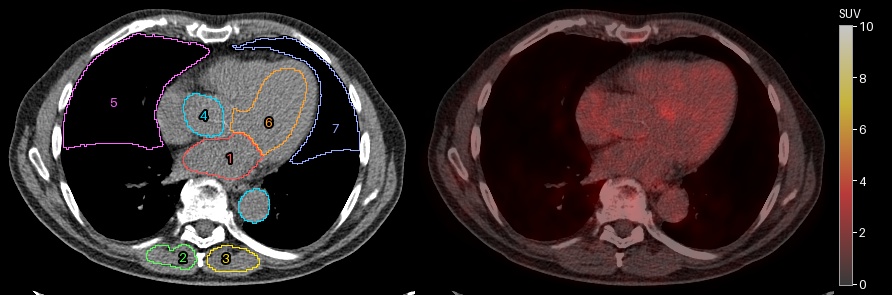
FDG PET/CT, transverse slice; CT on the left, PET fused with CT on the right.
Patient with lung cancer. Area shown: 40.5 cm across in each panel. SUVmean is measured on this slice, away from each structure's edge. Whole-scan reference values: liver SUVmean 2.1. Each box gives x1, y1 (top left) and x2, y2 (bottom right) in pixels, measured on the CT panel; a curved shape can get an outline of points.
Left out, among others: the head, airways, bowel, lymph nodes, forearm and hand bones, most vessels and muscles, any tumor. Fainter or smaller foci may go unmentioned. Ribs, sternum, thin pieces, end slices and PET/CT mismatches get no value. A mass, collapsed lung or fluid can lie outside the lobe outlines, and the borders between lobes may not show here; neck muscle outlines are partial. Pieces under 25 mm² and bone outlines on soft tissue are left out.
Thoracic level.
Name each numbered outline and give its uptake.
1: left atrium, SUVmean 1.5, below the liver
2: right deep back muscles, SUVmean 0.7
3: left deep back muscles, SUVmean 0.7
4: aorta, SUVmean 1.6, below the liver
5: right middle lobe, SUVmean 0.4, well below the liver
6: left ventricle, SUVmean 1.8, similar to the liver
7: left upper lobe, SUVmean 0.4, well below the liver
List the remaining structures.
Left lower lobe: x1=273 y1=150 x2=359 y2=244 and x1=244 y1=221 x2=281 y2=243 and x1=265 y1=185 x2=276 y2=202; SUVmean 0.4, well below the liver
Right lower lobe: x1=61 y1=144 x2=169 y2=238 and x1=119 y1=190 x2=140 y2=200 and x1=137 y1=229 x2=145 y2=236; SUVmean 0.5, well below the liver
Myocardium: outline 284,59 296,59 313,70 316,101 297,146 279,160 266,161 263,156 282,145 297,124 306,100 306,78 299,69 280,67 263,79 248,109 237,109 233,106 233,99 258,71 270,62; SUVmean 1.9, similar to the liver
Right atrium: x1=155 y1=81 x2=188 y2=143; SUVmean 1.9, similar to the liver
Right ventricle: x1=203 y1=58 x2=269 y2=98; SUVmean 1.4, below the liver
Left scapula: x1=365 y1=191 x2=376 y2=203
Right scapula: x1=29 y1=149 x2=48 y2=178
Sternum: x1=198 y1=25 x2=230 y2=42
Vertebrae (parts of three levels): x1=181 y1=181 x2=226 y2=221 and x1=213 y1=227 x2=222 y2=232 and x1=181 y1=232 x2=223 y2=246 and x1=197 y1=253 x2=203 y2=266; SUVmean 1.4
Right ribs: outline 130,25 134,30 127,33 125,37 110,44 97,54 90,55 98,45 and x1=58 y1=84 x2=71 y2=110 and x1=53 y1=128 x2=60 y2=158 and x1=61 y1=184 x2=83 y2=224 and x1=175 y1=213 x2=184 y2=233 and x1=150 y1=237 x2=162 y2=244
Left ribs: x1=301 y1=38 x2=329 y2=63 and x1=349 y1=85 x2=360 y2=112 and x1=360 y1=133 x2=368 y2=164 and x1=335 y1=185 x2=359 y2=229 and outline 229,214 234,225 246,236 273,252 286,253 292,257 264,254 237,238 225,224